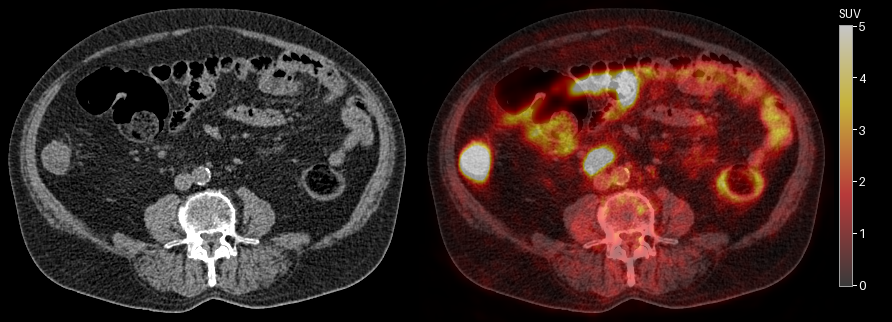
18F-FDG PET/CT, axial slice; CT on the left, PET fused with CT on the right.
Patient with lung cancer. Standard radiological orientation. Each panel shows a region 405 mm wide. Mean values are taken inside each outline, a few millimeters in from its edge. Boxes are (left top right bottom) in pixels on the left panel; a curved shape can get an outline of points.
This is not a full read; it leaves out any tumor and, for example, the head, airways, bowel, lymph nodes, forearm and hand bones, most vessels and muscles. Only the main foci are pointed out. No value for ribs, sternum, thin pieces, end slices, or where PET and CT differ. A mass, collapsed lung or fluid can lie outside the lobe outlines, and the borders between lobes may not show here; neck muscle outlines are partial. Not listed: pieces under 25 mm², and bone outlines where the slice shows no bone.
Abdominal level.
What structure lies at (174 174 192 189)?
Inferior vena cava, SUVmean about 2.1.
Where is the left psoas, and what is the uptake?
At (241 190 272 234); SUVmean about 1.2.
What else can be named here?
Left deep back muscles: (221 246 283 291); SUVmean about 0.9
Right deep back muscles: (139 252 204 293); SUVmean about 0.9
Right psoas: (147 195 178 239); SUVmean about 1.4
Vertebrae (parts of two levels): (165 192 258 257) and (216 246 229 257) and outline 197,247 206,250 207,258 213,258 213,271 215,272 215,283 213,285 208,282 207,261 200,257 194,257; SUVmean about 1.8
Aorta: (191 166 210 183); SUVmean about 2.2
There is increased uptake outside the named organs at (41 145 70 180) and (165 148 194 174) (brightest of these: peak over SUV 5, where the scale ends). Uptake is also increased at (153 71 218 107) (peak over SUV 5, where the scale ends).